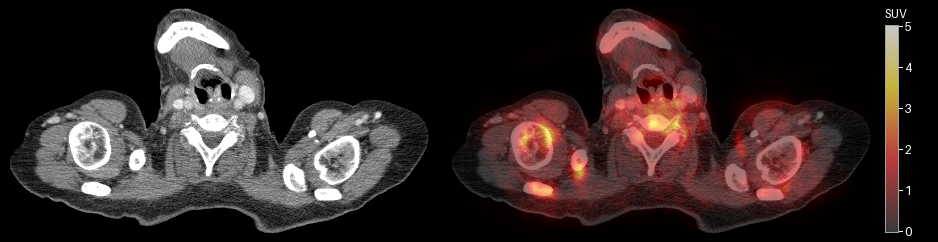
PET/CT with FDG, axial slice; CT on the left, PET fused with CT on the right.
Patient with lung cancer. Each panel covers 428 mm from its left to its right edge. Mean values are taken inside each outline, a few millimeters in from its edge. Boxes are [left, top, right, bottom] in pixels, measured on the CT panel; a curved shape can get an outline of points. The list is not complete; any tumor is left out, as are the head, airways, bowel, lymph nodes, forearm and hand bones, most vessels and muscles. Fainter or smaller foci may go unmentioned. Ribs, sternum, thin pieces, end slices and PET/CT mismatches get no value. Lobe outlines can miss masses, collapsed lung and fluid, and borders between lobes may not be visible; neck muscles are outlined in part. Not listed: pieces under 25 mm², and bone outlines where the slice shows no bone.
Level of the lower cervical spine.
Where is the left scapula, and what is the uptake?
At [315, 181, 340, 200]; SUVmean 1.5.
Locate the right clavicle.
At [128, 148, 145, 169].
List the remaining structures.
Cervical vertebrae (parts of two levels): [191, 115, 236, 129] and outline 183,129 198,132 202,143 210,150 234,132 244,135 244,139 225,149 206,174 202,155 180,134
Right humerus: [69, 122, 111, 169]; SUVmean 1.7
Left humerus: [314, 136, 359, 185]; SUVmean 1.0
Right scapula: [83, 182, 109, 196]; SUVmean 2.5
Right deep back muscles (part): [175, 148, 200, 178]; SUVmean 0.4
Left deep back muscles (part): [216, 152, 240, 178]; SUVmean 0.7
Left clavicle: [282, 164, 304, 190]; SUVmean 0.8